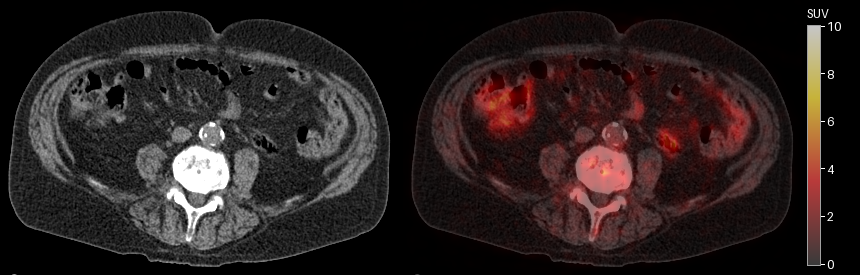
[18F]FDG PET/CT, axial slice; left: CT; right: fused PET/CT.
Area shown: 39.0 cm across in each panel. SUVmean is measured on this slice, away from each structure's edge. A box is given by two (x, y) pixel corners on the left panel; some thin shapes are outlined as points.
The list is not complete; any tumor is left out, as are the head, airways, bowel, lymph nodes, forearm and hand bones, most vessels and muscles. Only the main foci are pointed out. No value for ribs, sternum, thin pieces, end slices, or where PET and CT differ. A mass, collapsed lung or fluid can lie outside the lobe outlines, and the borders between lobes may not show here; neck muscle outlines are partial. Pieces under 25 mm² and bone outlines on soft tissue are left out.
Abdominal level.
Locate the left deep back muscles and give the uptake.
At (197, 209)-(256, 247); SUVmean 0.8.
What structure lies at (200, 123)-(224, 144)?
Aorta, SUVmean 1.6.
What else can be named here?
Right psoas: (138, 145)-(164, 181); SUVmean 1.0
Right deep back muscles: (131, 200)-(185, 241); SUVmean 0.8
Inferior vena cava: (172, 126)-(191, 141); SUVmean 1.2
Left psoas: (235, 149)-(257, 195); SUVmean 1.1
Right ilium: (89, 178)-(102, 186)
Vertebrae (parts of two levels): (172, 147)-(228, 193) and outline (176, 193) (182, 194) (192, 208) (205, 207) (210, 202) (215, 202) (214, 210) (201, 213) (197, 217) (189, 239) (186, 239) (189, 217) (186, 210) (176, 203) and (215, 197)-(223, 204); SUVmean 2.4
There is also increased uptake at (86, 92)-(106, 111), (97, 114)-(107, 124) and (268, 140)-(272, 148) (highest among them: peak SUV 5.0 in this picture), outside the named organs.